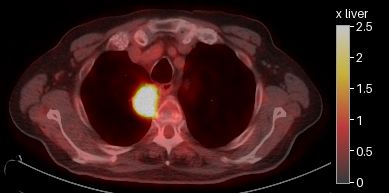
18F-FDG PET/CT, transverse slice; fused image.
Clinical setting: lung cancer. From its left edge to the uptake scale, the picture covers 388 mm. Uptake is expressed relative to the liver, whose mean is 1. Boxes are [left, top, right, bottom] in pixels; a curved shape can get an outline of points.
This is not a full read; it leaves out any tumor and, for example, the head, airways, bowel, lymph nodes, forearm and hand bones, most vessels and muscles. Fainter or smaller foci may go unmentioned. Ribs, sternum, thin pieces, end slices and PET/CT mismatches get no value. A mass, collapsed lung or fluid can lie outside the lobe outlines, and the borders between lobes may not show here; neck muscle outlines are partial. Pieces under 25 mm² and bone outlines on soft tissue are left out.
Chest.
Outlined structures:
Left lower lobe: [199, 139, 221, 146]
Left upper lobe: [180, 43, 254, 143]; mean uptake 0.2 times the liver's
Right upper lobe: [82, 52, 148, 144]; mean uptake 0.2 times the liver's
Left deep back muscles: [172, 144, 196, 163]; mean uptake 0.5 times the liver's
Right deep back muscles: [141, 144, 163, 161]; mean uptake 0.4 times the liver's
Left clavicle: [180, 30, 194, 43]
Right clavicle: [131, 28, 148, 44]
Left scapula: outline 276,107 282,108 285,114 275,119 270,134 257,149 256,153 260,158 255,161 235,161 251,152 269,132 272,126 273,111
Right scapula: outline 50,109 58,111 63,131 77,147 115,158 89,159 83,162 74,160 76,151 63,134 58,122 48,117
Sternum: [169, 19, 188, 32] and [146, 23, 155, 33]
Vertebrae (parts of two levels): [156, 99, 181, 119] and [149, 120, 183, 151]; mean uptake 0.8 times the liver's
Right ribs: [118, 44, 124, 49] and [80, 62, 93, 78] and [79, 102, 89, 126] and [105, 145, 131, 152]
Left ribs: [203, 30, 219, 44] and [254, 86, 261, 112] and [230, 130, 250, 148]
A focus of increased uptake lies in the chest, right of the midline, next to the right upper lobe and the spine, at [132, 84, 159, 118]; peak above 2.5 times the liver's mean, the top of the scale.